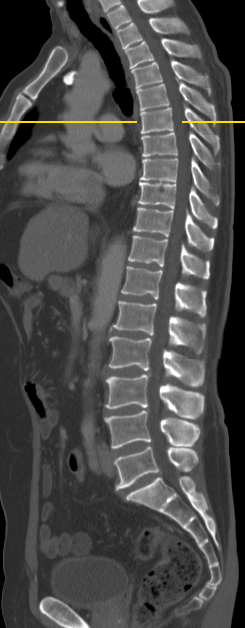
Sagittal CT along the spine; the yellow line, broken over the vertebra, marks the level of the next picture.
The slice is at T6.
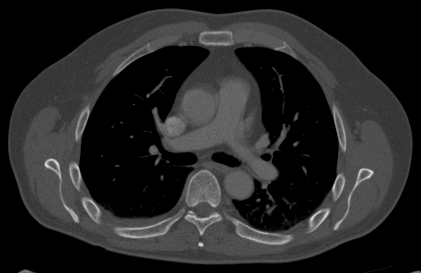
Axial CT, bone window.
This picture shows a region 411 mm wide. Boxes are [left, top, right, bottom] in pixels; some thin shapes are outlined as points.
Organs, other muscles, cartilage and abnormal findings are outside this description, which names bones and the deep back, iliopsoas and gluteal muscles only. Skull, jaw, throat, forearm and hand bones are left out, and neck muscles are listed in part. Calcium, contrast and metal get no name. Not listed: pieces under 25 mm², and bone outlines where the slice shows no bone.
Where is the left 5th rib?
At [333, 173, 344, 199].
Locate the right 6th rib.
At [82, 197, 98, 221].
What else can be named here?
Left 6th rib: [308, 208, 329, 232]
Right 5th rib: [68, 162, 80, 189]
Right deep back muscles: [165, 224, 197, 246]
Right 4th rib: [76, 105, 89, 139]
Sternum: [200, 30, 232, 45]
Left 3rd rib: [275, 42, 294, 55]
Left scapula: outline 361,168 368,168 373,173 354,189 348,212 335,229 335,224 346,211 348,196
Left 4th rib: [333, 103, 346, 150]
Left deep back muscles: [207, 225, 243, 249]
Right scapula: outline 49,158 55,159 59,164 61,194 66,205 76,214 77,221 73,219 62,203 58,176 44,165 44,162
Left 7th rib: outline 224,211 250,228 264,233 292,234 292,239 283,244 268,244 243,237 237,233
Right 3rd rib: [114, 43, 152, 73]
T6 vertebra: [185, 170, 220, 206] and [185, 214, 221, 235]
Right 7th rib: outline 184,207 183,213 161,235 131,238 119,235 114,230 116,227 149,227 174,216